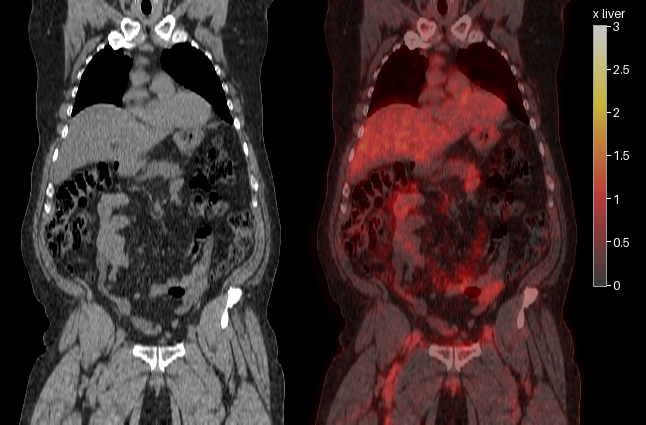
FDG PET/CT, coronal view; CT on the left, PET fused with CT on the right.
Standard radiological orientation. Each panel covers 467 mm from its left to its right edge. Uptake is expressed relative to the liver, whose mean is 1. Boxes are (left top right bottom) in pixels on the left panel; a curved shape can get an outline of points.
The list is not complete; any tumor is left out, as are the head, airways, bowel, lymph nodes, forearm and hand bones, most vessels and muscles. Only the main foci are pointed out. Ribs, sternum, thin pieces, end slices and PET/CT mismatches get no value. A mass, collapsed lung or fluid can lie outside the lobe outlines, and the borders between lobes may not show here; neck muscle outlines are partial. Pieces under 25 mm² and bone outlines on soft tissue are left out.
The plane lies in the front part of the trunk.
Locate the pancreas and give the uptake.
At (135 159 182 183); about 0.6 x liver.
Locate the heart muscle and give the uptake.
At (166 91 211 127); about 0.8 x liver.
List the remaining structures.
Left lobe of the thyroid: outline 161,0 160,15 157,15 154,21 151,21 150,24 147,24 146,19 150,18 153,9 158,8
Stomach with its contents: (173 128 204 152) and (118 159 145 174); about 0.6 x liver
Left ventricle: (176 97 204 124); about 0.8 x liver
Right iliopsoas muscle: (79 306 113 368); about 0.3 x liver
Upper lobe of the right lung: (81 47 131 86); about 0.2 x liver
Right clavicle: (121 19 139 40); about 0.6 x liver
Left external iliac or femoral vein: (188 331 194 340)
Upper lobe of the left lung: (161 44 232 121); about 0.2 x liver
Right ventricle: (138 84 174 130); about 0.8 x liver
Aorta: (131 69 144 86)
Left pelvic bone: (221 309 227 327)
Left iliopsoas muscle: (197 291 232 374); about 0.2 x liver
Left external iliac or femoral artery: (189 325 195 333)
Right pubis: (134 344 155 368); about 0.4 x liver
Left ribs: (176 31 184 33) and (191 41 197 49) and (205 53 211 58) and (215 66 219 74) and (222 84 226 93) and (227 100 232 108) and (234 119 239 127) and (244 144 247 152) and (251 178 256 183)
Pulmonary artery: (153 75 170 83)
Right external iliac or femoral artery: (117 328 123 336)
Left clavicle: (156 16 174 40); about 0.4 x liver
Liver: (51 103 168 183); mean uptake on this slice 0.9 times the whole liver's mean
Right external iliac or femoral vein: (115 334 124 346)
Right atrium: (123 91 140 115); about 0.6 x liver
Right lobe of the thyroid: (139 16 145 21)
Right ribs: (98 44 102 49) and (87 56 91 61) and (78 69 81 80) and (72 87 77 96) and (67 106 71 115) and (62 125 66 136) and (53 150 57 161)
Left pubis: (158 344 184 371); about 0.6 x liver
Middle lobe of the right lung: (72 84 124 115); about 0.3 x liver
Left iliac bone: (227 287 240 305)